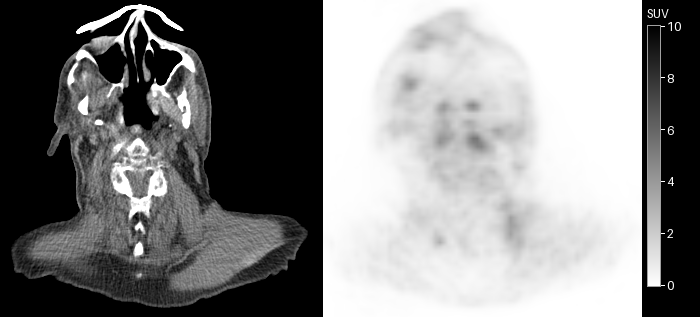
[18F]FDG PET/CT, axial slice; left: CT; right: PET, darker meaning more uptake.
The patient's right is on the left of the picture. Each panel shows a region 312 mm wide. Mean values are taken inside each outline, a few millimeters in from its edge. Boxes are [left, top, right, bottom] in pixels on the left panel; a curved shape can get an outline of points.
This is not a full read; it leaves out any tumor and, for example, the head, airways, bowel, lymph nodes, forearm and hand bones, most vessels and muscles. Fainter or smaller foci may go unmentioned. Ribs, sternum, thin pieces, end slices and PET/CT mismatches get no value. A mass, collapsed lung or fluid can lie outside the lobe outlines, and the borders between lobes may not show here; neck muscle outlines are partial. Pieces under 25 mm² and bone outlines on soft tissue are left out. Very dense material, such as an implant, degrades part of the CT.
Level of the middle cervical spine.
Left deep back muscles (part), [147, 206, 172, 259], SUVmean about 1.0. Right deep back muscles (part) [109, 209, 126, 247]: SUVmean about 1.3. The cervical vertebrae (parts of six levels) are at [127, 138, 148, 156] and [113, 144, 122, 154] and [112, 155, 162, 171] and [150, 169, 166, 188] and [112, 171, 129, 193] and outline 150,188 165,189 165,193 152,193 148,198 148,216 143,211 135,211 130,217 132,198 127,194 140,200 149,194 and [135, 223, 143, 231] and [133, 243, 142, 256], SUVmean about 2.3.
There is a focus of increased uptake at the level of the middle of the neck, left of the midline, next to the spine (peak SUV 5.3 in this picture), at [139, 120, 168, 154]. There is a focus of increased uptake at the level of the middle of the neck, left of the midline, in front of the spine (peak SUV 4.6 in this picture), at [141, 100, 157, 111]. There is a focus of increased uptake at the level of the middle of the neck, right of the midline, next to the spine (peak SUV 4.2 in this picture), at [110, 101, 132, 148]. Focal uptake at the level of the middle of the neck, over 4 cm in front of the spine, right of the midline, at [79, 77, 94, 91]: peak SUV 4.1 in this picture. There is a focus of increased uptake at the level of the middle of the neck, far left of the midline (peak SUV 3.7 in this picture), at [182, 214, 197, 244]. A focus of increased uptake lies at the level of the middle of the neck, left of the midline, in front of the spine, at [168, 127, 181, 136]; peak SUV 3.5 in this picture.